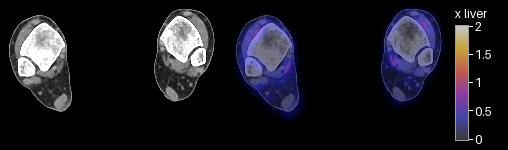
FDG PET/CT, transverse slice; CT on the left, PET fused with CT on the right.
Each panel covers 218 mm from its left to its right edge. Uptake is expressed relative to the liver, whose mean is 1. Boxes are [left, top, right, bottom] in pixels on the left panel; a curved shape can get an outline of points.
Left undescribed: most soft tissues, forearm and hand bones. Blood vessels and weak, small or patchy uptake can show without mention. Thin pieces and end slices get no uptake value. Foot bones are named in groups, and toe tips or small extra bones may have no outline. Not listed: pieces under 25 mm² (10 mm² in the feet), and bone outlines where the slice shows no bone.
The slice passes through the lower legs.
Left fibula, [190, 46, 206, 65], about 0.1 x liver. Right fibula [18, 56, 36, 76]: about 0.2 x liver. The left tibia is at [161, 16, 203, 62], about 0.1 x liver. Right tibia, [20, 23, 63, 70], about 0.1 x liver.